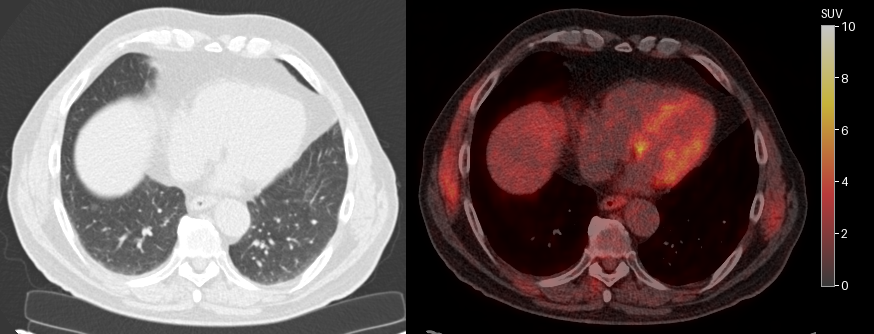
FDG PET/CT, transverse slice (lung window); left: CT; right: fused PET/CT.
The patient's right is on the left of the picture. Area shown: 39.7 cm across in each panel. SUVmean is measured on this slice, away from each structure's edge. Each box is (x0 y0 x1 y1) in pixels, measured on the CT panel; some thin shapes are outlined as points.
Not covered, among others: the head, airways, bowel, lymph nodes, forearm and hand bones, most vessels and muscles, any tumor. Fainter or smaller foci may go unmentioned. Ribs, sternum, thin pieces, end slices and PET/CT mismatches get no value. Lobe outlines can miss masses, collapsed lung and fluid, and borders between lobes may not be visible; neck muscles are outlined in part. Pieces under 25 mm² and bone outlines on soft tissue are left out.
Lower chest and upper abdomen.
Structures:
Liver: (77 107 150 192); mean SUV 2.3
Lower lobe of the left lung: (228 165 347 284); mean SUV 0.4
Lower lobe of the right lung: (60 131 187 275); mean SUV 0.6
Middle lobe of the right lung: (63 53 158 135); mean SUV 0.4
Upper lobe of the left lung: (294 122 347 178) and (277 60 315 90); mean SUV 0.3
Heart muscle: outline 277,96 290,97 301,103 306,111 306,133 295,155 278,175 261,184 248,184 243,179 267,167 290,141 299,122 299,111 283,104 263,113 233,145 225,159 220,142 246,111; mean SUV 3.9
Left atrium: (211 163 239 187)
Right atrium: (163 114 216 178); mean SUV 1.4
Left ventricle: (226 105 298 178); mean SUV 2.9
Right ventricle: (186 82 279 144); mean SUV 1.6
Aorta: (214 199 249 236); mean SUV 1.6
IVC: (170 165 202 181)
Left paraspinal muscles: (205 280 250 306); mean SUV 1.1
Right paraspinal muscles: (146 279 192 303); mean SUV 1.4
Sternum: (206 43 220 51)
Vertebrae (parts of three levels): (192 221 211 226) and (178 244 203 257) and (180 264 190 269) and (206 264 217 271) and (178 270 217 286) and (194 290 199 301)
Right ribs: outline 85,71 88,71 87,76 75,99 64,113 60,112 63,97 80,74 and (49 145 59 176) and outline 56,200 64,210 72,230 73,242 84,261 71,246 63,232 56,212 and outline 175,251 180,262 166,277 141,286 129,284 162,270 171,261
Left ribs: outline 282,54 295,56 309,66 313,75 318,79 321,89 317,90 296,69 295,65 283,58 and (345 131 356 164) and (339 194 352 222) and outline 330,248 329,258 318,273 306,284 290,292 300,283 305,271 322,255 323,251 and outline 224,254 229,267 256,287 256,290 240,286 228,278 219,263
There is a focus of increased uptake in the lower chest or upper abdomen, right of the midline (SUV up to 4.2 here), at (39 189 43 194).